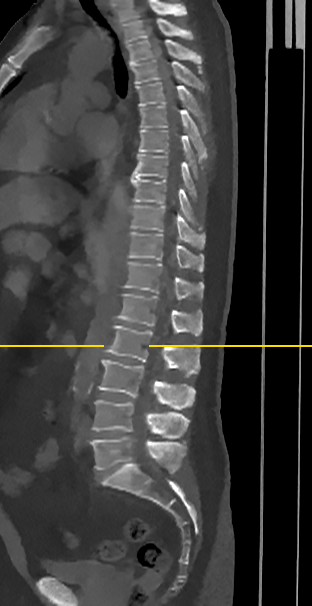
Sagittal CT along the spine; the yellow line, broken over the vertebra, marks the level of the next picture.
Level: L2.
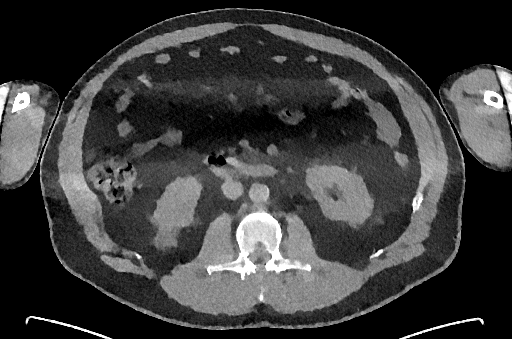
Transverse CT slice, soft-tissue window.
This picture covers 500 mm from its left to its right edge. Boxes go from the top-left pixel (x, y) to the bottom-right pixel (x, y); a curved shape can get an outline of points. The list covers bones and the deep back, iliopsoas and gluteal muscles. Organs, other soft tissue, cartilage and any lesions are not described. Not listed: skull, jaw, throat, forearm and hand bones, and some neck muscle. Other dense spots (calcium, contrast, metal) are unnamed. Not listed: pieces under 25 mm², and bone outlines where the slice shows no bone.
Labeled structures:
- L2 vertebra: outline (265, 207) (280, 224) (278, 254) (284, 259) (307, 264) (311, 269) (269, 269) (261, 275) (261, 281) (259, 273) (251, 269) (207, 272) (209, 267) (239, 257) (241, 250) (235, 237) (236, 226) (250, 212) and (258, 285) to (263, 303)
- Left 11th rib: (412, 193) to (422, 210)
- Left 12th rib: (371, 250) to (382, 257)
- Left deep back muscles: (268, 267) to (356, 310)
- Right deep back muscles: (167, 273) to (256, 312)
- Left psoas: (284, 216) to (313, 257)
- Right psoas: (201, 217) to (231, 260)